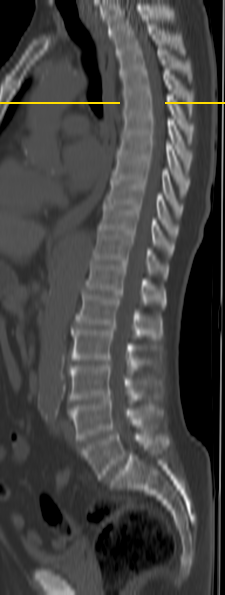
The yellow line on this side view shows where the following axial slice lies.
The line crosses the T5 vertebral body.
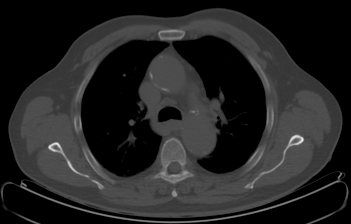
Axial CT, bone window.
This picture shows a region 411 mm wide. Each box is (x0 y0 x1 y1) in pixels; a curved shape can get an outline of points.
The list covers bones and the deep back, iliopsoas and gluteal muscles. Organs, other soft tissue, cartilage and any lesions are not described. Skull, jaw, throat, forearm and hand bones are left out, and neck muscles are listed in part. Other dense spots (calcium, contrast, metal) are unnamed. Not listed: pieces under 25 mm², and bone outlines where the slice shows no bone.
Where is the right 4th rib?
At (74 116 81 133).
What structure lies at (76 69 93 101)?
Right 3rd rib.
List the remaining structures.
Right 5th rib: outline 86,148 100,170 114,182 103,178 94,170 83,151 83,149
T5 vertebra: (148 138 193 183)
Right deep back muscles: (141 180 169 197)
Left 5th rib: (245 148 263 171)
Right scapula: outline 53,142 59,143 71,165 78,172 89,176 103,187 100,188 89,178 73,171 60,153 49,149 48,146
Left 4th rib: (266 107 273 131)
Left scapula: outline 296,134 303,138 302,142 290,146 278,166 260,176 251,188 246,187 262,172 273,168 282,159 289,139
Part of T4: (172 190 176 196)
Left deep back muscles: (178 179 206 195)
Left 3rd rib: (248 56 269 90)
Sternum: (158 29 184 39)